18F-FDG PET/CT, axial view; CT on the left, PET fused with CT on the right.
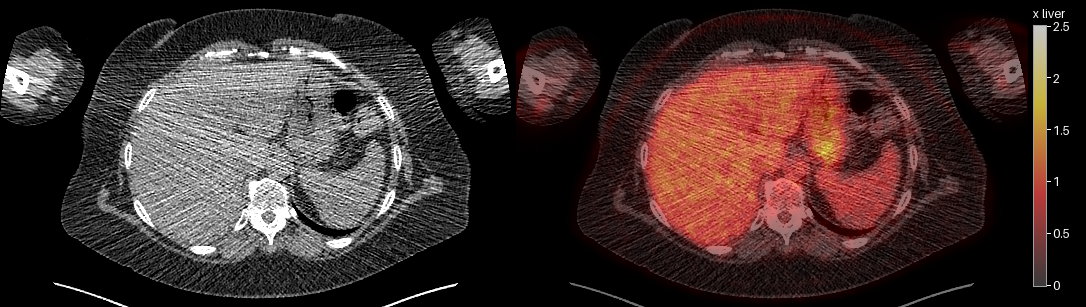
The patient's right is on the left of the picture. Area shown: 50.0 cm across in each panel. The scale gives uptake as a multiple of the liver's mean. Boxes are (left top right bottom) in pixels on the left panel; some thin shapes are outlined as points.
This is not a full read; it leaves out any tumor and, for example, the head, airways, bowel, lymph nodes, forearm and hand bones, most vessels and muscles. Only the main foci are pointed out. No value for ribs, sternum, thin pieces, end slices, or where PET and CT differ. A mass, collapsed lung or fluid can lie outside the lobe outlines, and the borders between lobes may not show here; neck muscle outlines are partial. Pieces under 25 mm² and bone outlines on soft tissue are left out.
Lower chest and upper abdomen.
| Structure | Location | Uptake |
|---|---|---|
| liver | (132 61 314 241) | mean uptake on this slice 1.1 times the whole liver's mean |
| left lower lobe | outline 293,204 319,226 338,230 357,228 346,234 322,234 302,220 | - |
| spleen | (299 143 384 226) | mean uptake 0.7 times the liver's |
| stomach | (285 67 335 166) | mean uptake 1.1 times the liver's |
| aorta | (267 158 291 179) | mean uptake 0.8 times the liver's |
| inferior vena cava | (242 163 251 172) | - |
| left deep back muscles | (275 230 320 255) | mean uptake 0.3 times the liver's |
| right deep back muscles | (223 231 267 257) | mean uptake 0.2 times the liver's |
| left humerus | (487 59 505 82) | mean uptake 0.2 times the liver's |
| right humerus | (6 66 29 94) | mean uptake 0.3 times the liver's |
| vertebrae (parts of two levels) | (249 178 287 225) and (256 225 282 243) | mean uptake 0.7 times the liver's |
| right ribs | (140 88 154 107) and (124 142 131 164) and (134 199 151 224) and (235 209 249 229) and (189 245 214 254) | - |
| left ribs | (323 53 342 64) and (378 96 393 118) and (394 145 400 167) and (380 190 394 214) and (289 209 295 217) and (328 238 351 246) | - |